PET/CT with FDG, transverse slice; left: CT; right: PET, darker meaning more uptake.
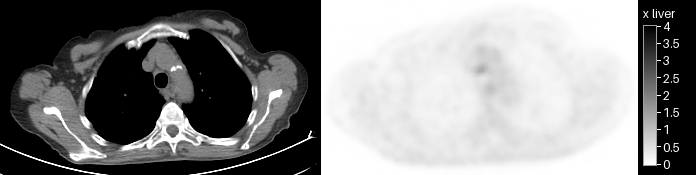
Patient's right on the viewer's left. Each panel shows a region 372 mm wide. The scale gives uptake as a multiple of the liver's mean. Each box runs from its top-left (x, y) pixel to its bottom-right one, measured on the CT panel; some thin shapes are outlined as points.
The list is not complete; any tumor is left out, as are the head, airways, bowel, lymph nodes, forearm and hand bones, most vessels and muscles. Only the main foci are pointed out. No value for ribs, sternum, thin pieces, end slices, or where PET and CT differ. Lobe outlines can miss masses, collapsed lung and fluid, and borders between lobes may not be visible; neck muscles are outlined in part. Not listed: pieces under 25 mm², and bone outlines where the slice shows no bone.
The slice passes through the chest.
The left upper lobe is at (171, 31) to (251, 136), mean uptake 0.2 times the liver's. The right upper lobe is at (86, 42) to (164, 143), mean uptake 0.2 times the liver's. Aorta: (173, 69) to (188, 90) and (162, 53) to (171, 61). Left deep back muscles at (178, 142) to (197, 153). Right deep back muscles: (148, 142) to (169, 155). The left scapula is at outline (275, 90) (280, 90) (281, 92) (270, 101) (267, 114) (254, 129) (248, 141) (248, 147) (243, 148) (242, 146) (249, 138) (254, 126) (264, 116) (267, 110) (269, 94). The right scapula is at outline (49, 106) (58, 109) (66, 126) (81, 141) (104, 156) (73, 158) (70, 154) (80, 149) (80, 143) (55, 114) (44, 111) (44, 108). The sternum is at (137, 24) to (177, 44). Vertebrae (parts of two levels) at (160, 103) to (181, 122) and outline (178, 116) (182, 117) (183, 129) (194, 136) (199, 144) (195, 145) (184, 139) (162, 140) (149, 148) (147, 145) (162, 130) (162, 124) and (168, 141) to (176, 151). Right ribs: (83, 80) to (91, 97) and (81, 117) to (88, 127) and (122, 122) to (160, 149) and (93, 135) to (106, 145). The left ribs are at (214, 34) to (240, 66) and (252, 86) to (256, 100) and (247, 110) to (255, 124) and (185, 121) to (203, 140) and (207, 137) to (236, 144).